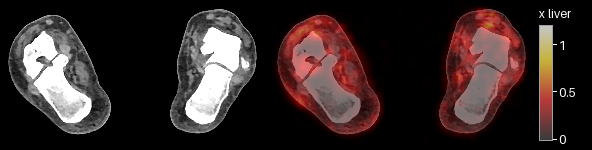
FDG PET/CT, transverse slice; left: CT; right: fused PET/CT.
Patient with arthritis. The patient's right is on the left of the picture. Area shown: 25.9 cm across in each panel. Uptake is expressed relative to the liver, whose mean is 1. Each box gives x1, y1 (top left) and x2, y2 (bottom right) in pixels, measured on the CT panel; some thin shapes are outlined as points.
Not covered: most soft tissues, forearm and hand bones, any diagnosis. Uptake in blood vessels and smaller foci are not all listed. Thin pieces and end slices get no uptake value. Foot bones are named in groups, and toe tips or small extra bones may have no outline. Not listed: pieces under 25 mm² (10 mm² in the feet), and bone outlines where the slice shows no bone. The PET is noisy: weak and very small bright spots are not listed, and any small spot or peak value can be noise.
The slice passes through the ankles or feet.
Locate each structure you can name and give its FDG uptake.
| Structure | Location | Uptake |
|---|---|---|
| left fibula | x1=241 y1=57 x2=247 y2=71 | - |
| left tarsal bones | x1=185 y1=28 x2=240 y2=123 | about 0.1 x liver |
| right tarsal bones | x1=23 y1=32 x2=91 y2=122 | about 0.1 x liver |